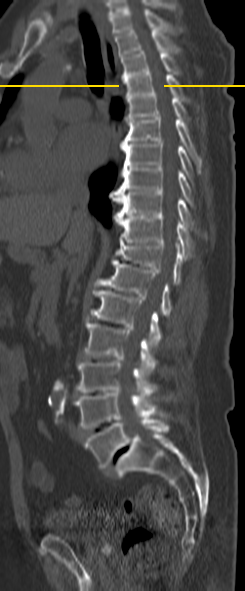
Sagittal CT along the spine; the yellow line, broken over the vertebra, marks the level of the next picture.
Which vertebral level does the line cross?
The line runs through the body of T4.
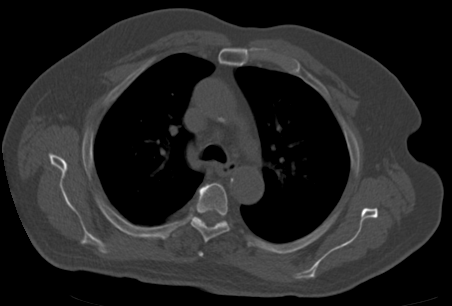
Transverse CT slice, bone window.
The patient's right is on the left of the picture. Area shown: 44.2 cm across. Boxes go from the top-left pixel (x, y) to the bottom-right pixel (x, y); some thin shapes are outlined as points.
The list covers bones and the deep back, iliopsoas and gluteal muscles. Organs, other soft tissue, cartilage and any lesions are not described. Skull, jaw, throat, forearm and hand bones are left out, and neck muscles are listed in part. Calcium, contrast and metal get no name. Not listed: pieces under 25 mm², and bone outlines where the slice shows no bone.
Labeled structures:
- T4: (197, 183) to (227, 215) and (191, 219) to (230, 241)
- Left rib 3: outline (303, 69) (327, 89) (330, 102) (316, 88) (297, 75) (297, 71) (299, 70) (302, 73)
- Left rib 4: outline (343, 120) (356, 140) (357, 152) (359, 153) (357, 175) (351, 165) (351, 154) (346, 141)
- Left rib 5: outline (331, 219) (333, 221) (317, 238) (290, 252) (274, 252) (255, 242) (257, 240) (269, 245) (290, 245) (310, 236)
- Right rib 3: (104, 66) to (145, 101)
- Right rib 4: (83, 131) to (93, 179)
- Right rib 5: outline (97, 199) (127, 223) (141, 228) (182, 222) (163, 238) (131, 235) (118, 229) (104, 215)
- Sternum: (218, 48) to (248, 66)
- Left scapula: outline (366, 207) (375, 208) (377, 216) (366, 218) (354, 239) (327, 254) (320, 261) (313, 276) (295, 275) (311, 267) (332, 248) (349, 240) (358, 230) (361, 211)
- Right scapula: outline (50, 154) (56, 155) (66, 162) (67, 170) (62, 181) (64, 191) (68, 200) (78, 213) (86, 230) (104, 243) (103, 249) (96, 243) (81, 242) (84, 231) (80, 219) (64, 198) (60, 187) (61, 172) (51, 163) (49, 157)
- Left paraspinal muscles: (209, 236) to (247, 259)
- Right paraspinal muscles: (166, 230) to (199, 255)